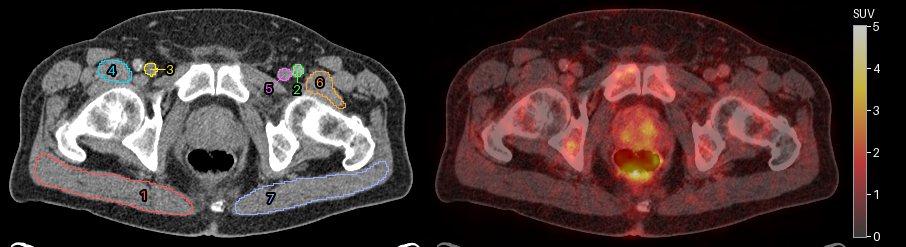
FDG PET/CT, axial slice; CT on the left, PET fused with CT on the right.
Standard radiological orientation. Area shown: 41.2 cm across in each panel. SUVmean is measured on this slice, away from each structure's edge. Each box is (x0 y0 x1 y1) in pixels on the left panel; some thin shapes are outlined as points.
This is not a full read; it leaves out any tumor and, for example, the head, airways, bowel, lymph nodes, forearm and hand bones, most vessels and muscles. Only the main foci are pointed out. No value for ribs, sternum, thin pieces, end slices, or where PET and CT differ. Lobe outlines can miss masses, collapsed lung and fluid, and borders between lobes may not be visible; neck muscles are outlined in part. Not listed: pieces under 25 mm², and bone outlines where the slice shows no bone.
Pelvic level.
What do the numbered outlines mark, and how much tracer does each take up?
1: right gluteus maximus, SUVmean 0.6
2: left femoral artery
3: right femoral vein
4: right iliopsoas, SUVmean 0.5
5: left femoral vein
6: left iliopsoas, SUVmean 0.7
7: left gluteus maximus, SUVmean 0.6
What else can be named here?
Right femoral artery: (133 60 141 70)
Right gluteus medius: (47 120 55 142)
Left acetabulum and ischium: (265 121 298 170); SUVmean 1.1
Left pubic bone: (216 66 248 102); SUVmean 1.6
Right acetabulum and ischium: (122 94 161 170); SUVmean 1.5
Right pubic bone: (176 64 214 100); SUVmean 1.8
Coccyx or lowest sacrum: (212 200 221 210)
Left femur: (284 95 374 170); SUVmean 0.7
Right femur: (56 87 144 161); SUVmean 0.8
There is also increased uptake at (206 171 212 176) (peak above SUV 5, the top of the scale), outside the named organs.